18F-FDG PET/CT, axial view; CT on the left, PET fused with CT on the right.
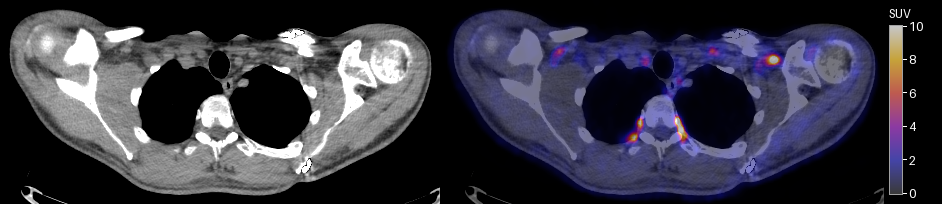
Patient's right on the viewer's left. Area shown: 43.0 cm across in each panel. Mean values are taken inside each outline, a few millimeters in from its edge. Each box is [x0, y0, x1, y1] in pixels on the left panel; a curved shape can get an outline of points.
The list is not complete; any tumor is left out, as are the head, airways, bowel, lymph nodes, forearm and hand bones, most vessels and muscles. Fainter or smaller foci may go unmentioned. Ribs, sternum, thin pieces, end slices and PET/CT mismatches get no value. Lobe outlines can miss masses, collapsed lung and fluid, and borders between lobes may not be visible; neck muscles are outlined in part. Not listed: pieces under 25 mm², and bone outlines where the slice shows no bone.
Thoracic level.
Anatomy and uptake:
Left upper lobe: [231, 65, 309, 147]; SUVmean 0.2
Right upper lobe: [140, 62, 221, 142]; SUVmean 0.2
Left deep back muscles: [222, 147, 251, 172]; SUVmean 0.8
Right deep back muscles: [180, 143, 212, 170]; SUVmean 0.9
Left clavicle: [284, 31, 314, 55]; SUVmean 0.9
Right clavicle: [105, 29, 139, 41]
Left humerus: [369, 40, 412, 83]; SUVmean 0.3
Right humerus: [40, 33, 56, 58]
Left scapula: [336, 41, 376, 125] and [297, 128, 332, 172]; SUVmean 0.8
Right scapula: outline 80,30 90,34 96,45 97,57 92,69 98,79 95,101 99,113 131,153 130,158 93,113 55,81 55,78 61,78 84,85 88,80 89,70 85,65 68,65 64,60 66,50 75,43 and [26, 26, 48, 59]; SUVmean 0.7
Vertebrae (parts of three levels): [203, 95, 226, 105] and [202, 103, 231, 126] and [226, 132, 236, 140] and [196, 133, 231, 158] and [238, 144, 251, 154]; SUVmean 1.5
Right ribs: [151, 67, 158, 73] and [131, 89, 140, 106] and [135, 129, 149, 142]
Left ribs: [274, 66, 289, 73] and [303, 87, 315, 98] and [309, 112, 318, 124] and [246, 139, 301, 157]
A focus of increased uptake lies in the chest, left of the midline, next to the left upper lobe and the spine, at [230, 114, 244, 144]; peak above SUV 10, the top of the scale. Focal uptake in the chest, left of the midline, next to the left scapula, at [312, 52, 338, 69]: peak above SUV 10, the top of the scale. A focus of increased uptake lies in the chest, right of the midline, next to the right upper lobe and the spine, at [181, 116, 199, 143]; peak above SUV 10, the top of the scale. There is a focus of increased uptake in the chest, left of the midline (peak SUV 5.6 in this picture), at [264, 46, 275, 56]. Focal uptake in the chest, right of the midline, at [108, 47, 121, 58]: peak SUV 5.3 in this picture. A focus of increased uptake lies in the chest, near the midline, next to the right upper lobe, at [197, 56, 205, 66]; peak SUV 4.5 in this picture.